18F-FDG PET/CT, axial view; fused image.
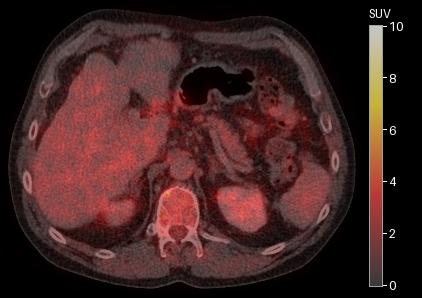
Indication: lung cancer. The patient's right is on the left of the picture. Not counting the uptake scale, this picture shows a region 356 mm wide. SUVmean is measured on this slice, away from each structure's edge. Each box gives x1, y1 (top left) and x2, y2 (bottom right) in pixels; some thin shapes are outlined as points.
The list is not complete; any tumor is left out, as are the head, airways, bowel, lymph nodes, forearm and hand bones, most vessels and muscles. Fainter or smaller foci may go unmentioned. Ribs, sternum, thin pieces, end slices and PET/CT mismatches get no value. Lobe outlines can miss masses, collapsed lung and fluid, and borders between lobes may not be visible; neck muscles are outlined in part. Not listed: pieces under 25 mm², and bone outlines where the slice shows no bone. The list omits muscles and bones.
Abdominal level.
[{"structure": "left adrenal", "location": "x1=208 y1=156 x2=227 y2=181"}, {"structure": "right adrenal", "location": "x1=126 y1=171 x2=142 y2=198"}, {"structure": "left kidney", "location": "x1=217 y1=186 x2=265 y2=232", "uptake": "mean SUV 2.7"}, {"structure": "right kidney", "location": "x1=106 y1=202 x2=131 y2=224"}, {"structure": "liver", "location": "x1=34 y1=37 x2=181 y2=228", "uptake": "mean SUV 2.0"}, {"structure": "pancreas", "location": "outline 209,116 224,120 230,130 238,134 239,142 247,152 245,156 251,162 250,170 245,170 232,159 217,132 205,125", "uptake": "mean SUV 1.9"}, {"structure": "spleen", "location": "x1=277 y1=160 x2=328 y2=228", "uptake": "mean SUV 1.8"}, {"structure": "stomach with its contents", "location": "x1=176 y1=62 x2=258 y2=110", "uptake": "mean SUV 0.4"}, {"structure": "aorta", "location": "x1=169 y1=157 x2=193 y2=179", "uptake": "mean SUV 1.7"}, {"structure": "IVC", "location": "x1=134 y1=146 x2=158 y2=168", "uptake": "mean SUV 2.4"}, {"structure": "portal or splenic vein", "location": "outline 211,129 216,132 225,156 232,163 241,166 244,171 236,168 228,171 220,161 209,135 and x1=126 y1=108 x2=139 y2=119"}]